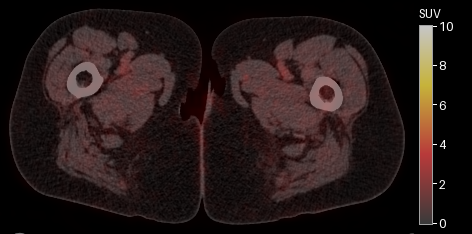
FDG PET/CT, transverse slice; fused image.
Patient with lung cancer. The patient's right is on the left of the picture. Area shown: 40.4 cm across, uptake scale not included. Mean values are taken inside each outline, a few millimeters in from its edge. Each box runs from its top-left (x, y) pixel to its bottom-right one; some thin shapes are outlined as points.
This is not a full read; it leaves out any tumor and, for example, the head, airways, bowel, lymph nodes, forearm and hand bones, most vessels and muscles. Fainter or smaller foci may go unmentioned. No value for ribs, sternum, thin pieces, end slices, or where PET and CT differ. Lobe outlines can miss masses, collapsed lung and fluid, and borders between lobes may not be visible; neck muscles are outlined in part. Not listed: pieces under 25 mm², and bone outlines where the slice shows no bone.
Level of the upper thighs, below the pelvic bones.
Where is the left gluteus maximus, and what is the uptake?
At (282, 133) to (348, 192); SUVmean 0.7.
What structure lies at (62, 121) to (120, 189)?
Right gluteus maximus, SUVmean 0.6.
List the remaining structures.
Right femur: (67, 61) to (102, 97); SUVmean 0.6
Left femur: (310, 76) to (342, 110); SUVmean 1.1